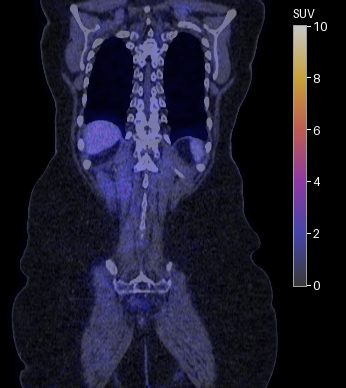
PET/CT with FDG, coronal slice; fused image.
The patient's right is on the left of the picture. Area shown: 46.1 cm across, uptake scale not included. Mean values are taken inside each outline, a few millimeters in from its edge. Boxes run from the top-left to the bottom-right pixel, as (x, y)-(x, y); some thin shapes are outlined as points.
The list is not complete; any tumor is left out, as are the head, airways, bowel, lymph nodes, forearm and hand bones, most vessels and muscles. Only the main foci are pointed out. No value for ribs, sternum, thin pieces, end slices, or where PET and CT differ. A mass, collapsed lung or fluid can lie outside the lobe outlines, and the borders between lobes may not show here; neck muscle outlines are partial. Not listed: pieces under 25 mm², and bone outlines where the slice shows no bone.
The plane lies in the back part of the trunk.
Anatomy and uptake:
Liver: (83, 120)-(119, 155); mean SUV 2.2
Lower lobe of the left lung: (164, 37)-(206, 140); mean SUV 0.5
Lower lobe of the right lung: (85, 41)-(131, 132); mean SUV 0.5
Upper lobe of the left lung: (177, 34)-(197, 44)
Upper lobe of the right lung: (103, 37)-(117, 46)
Spleen: (190, 139)-(202, 160)
Left paraspinal muscles: (145, 150)-(182, 278) and (151, 7)-(168, 38); mean SUV 0.9
Right paraspinal muscles: (99, 154)-(141, 280) and (128, 11)-(147, 42); mean SUV 1.4
Left gluteus maximus: (157, 272)-(211, 387); mean SUV 0.8
Right gluteus maximus: (83, 268)-(130, 387); mean SUV 0.9
Left iliac bone: (167, 262)-(170, 269)
Right iliac bone: (106, 259)-(116, 273)
Sacrum: (114, 272)-(169, 293); mean SUV 1.2
Left scapula: outline (229, 9) (234, 9) (235, 14) (216, 37) (217, 72) (214, 78) (214, 36) (212, 33) (208, 33) (203, 24) (207, 24) (213, 30) (218, 28); mean SUV 0.7
Right scapula: outline (72, 4) (76, 7) (78, 18) (85, 28) (88, 30) (89, 28) (94, 28) (95, 24) (97, 24) (97, 27) (86, 36) (86, 50) (82, 56) (83, 68) (81, 68) (80, 62) (85, 39) (79, 24) (71, 12) (70, 7)
Vertebrae (parts of 15 levels): (144, 6)-(148, 12) and (146, 19)-(148, 23) and (148, 30)-(152, 36) and (131, 32)-(138, 40) and (162, 32)-(167, 40) and (142, 39)-(156, 48) and (134, 47)-(162, 57) and (151, 56)-(156, 66) and (139, 58)-(144, 66) and (139, 73)-(142, 80) and (151, 73)-(155, 80) and (139, 86)-(142, 95) and (151, 88)-(155, 96) and (149, 97)-(158, 117) and (135, 99)-(143, 111) and (134, 112)-(145, 132) and (148, 114)-(159, 132) and (132, 133)-(161, 151) and (134, 148)-(153, 170) and (154, 150)-(159, 156) and (134, 163)-(138, 171) and (153, 165)-(157, 171) and (143, 174)-(147, 186) and (141, 193)-(145, 209) and (139, 212)-(144, 228); mean SUV 1.2
Right ribs: (117, 32)-(128, 36) and (92, 39)-(102, 48) and (126, 41)-(133, 50) and (87, 51)-(93, 59) and (133, 54)-(137, 63) and (85, 64)-(91, 72) and (134, 67)-(138, 78) and (84, 77)-(87, 87) and (132, 82)-(136, 93) and (82, 94)-(86, 106) and (130, 97)-(135, 106) and (127, 114)-(133, 121) and (77, 116)-(82, 126) and (125, 131)-(131, 138) and (78, 141)-(83, 149) and (84, 159)-(89, 168)
Left ribs: (179, 21)-(199, 31) and (168, 32)-(176, 38) and (202, 39)-(208, 46) and (162, 43)-(166, 50) and (205, 51)-(210, 59) and (158, 56)-(163, 65) and (205, 64)-(209, 72) and (156, 69)-(161, 80) and (204, 79)-(208, 91) and (156, 82)-(162, 93) and (204, 97)-(208, 110) and (158, 97)-(164, 106) and (160, 114)-(166, 121) and (207, 118)-(211, 128) and (164, 135)-(169, 143) and (205, 142)-(210, 151) and (196, 163)-(203, 170) and (176, 171)-(181, 175)